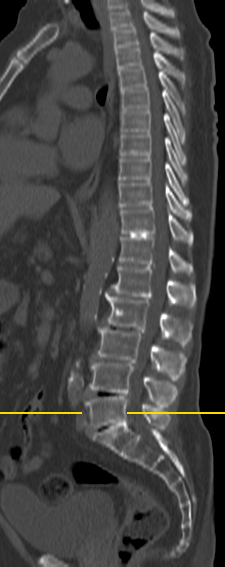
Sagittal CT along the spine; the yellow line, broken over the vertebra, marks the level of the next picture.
The slice is at L5.
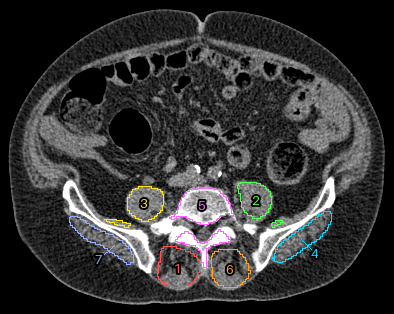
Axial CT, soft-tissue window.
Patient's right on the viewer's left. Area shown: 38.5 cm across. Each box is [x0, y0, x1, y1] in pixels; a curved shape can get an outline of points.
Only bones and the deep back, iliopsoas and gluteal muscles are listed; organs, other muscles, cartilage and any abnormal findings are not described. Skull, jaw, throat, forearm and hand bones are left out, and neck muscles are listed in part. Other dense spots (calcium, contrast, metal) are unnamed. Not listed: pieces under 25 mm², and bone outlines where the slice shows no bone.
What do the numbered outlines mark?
1: right deep back muscles
2: left psoas and iliacus
3: right psoas and iliacus
4: left gluteus medius
5: L5 vertebra
6: left deep back muscles
7: right gluteus medius
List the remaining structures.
Left ilium: outline 329,177 333,177 334,182 333,202 307,224 284,236 257,272 252,253 260,245 260,234 266,229 283,228 302,219 317,204
Right ilium: outline 69,179 76,183 83,201 98,219 118,228 140,229 145,234 154,256 150,273 140,269 134,251 122,238 70,210 63,195 64,183
Sacrum: [151, 219, 171, 233] and [243, 223, 253, 233]